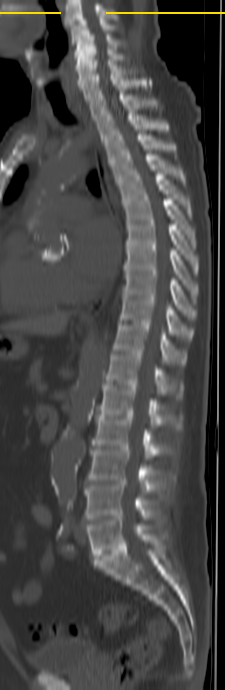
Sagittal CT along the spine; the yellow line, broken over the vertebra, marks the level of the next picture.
Level: C2.
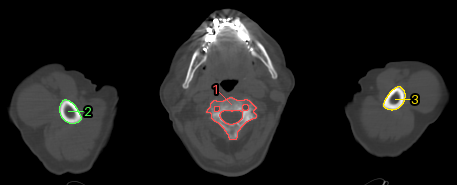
CT, axial slice, bone window.
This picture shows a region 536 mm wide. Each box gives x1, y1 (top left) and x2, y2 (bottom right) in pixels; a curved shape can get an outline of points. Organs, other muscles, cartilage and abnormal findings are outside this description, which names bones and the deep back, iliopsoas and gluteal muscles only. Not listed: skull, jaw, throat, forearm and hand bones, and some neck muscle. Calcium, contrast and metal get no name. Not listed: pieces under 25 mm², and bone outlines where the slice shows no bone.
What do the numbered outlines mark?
1: C2 vertebra
2: right humerus
3: left humerus